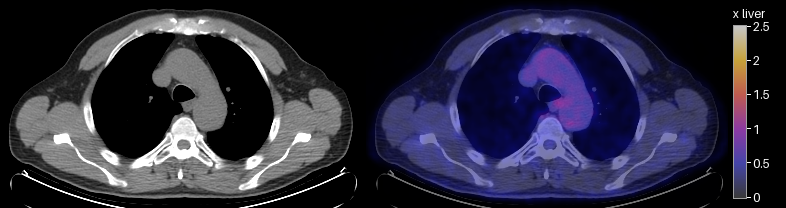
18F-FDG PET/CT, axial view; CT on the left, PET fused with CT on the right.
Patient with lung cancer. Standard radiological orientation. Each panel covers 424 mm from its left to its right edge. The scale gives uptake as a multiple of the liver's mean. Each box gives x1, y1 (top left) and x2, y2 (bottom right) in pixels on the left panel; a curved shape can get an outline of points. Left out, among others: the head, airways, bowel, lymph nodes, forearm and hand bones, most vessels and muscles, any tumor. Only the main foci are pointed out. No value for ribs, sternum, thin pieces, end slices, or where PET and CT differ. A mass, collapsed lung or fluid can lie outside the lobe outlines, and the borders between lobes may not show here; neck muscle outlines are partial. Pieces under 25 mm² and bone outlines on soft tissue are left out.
The slice passes through the chest.
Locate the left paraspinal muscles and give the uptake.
At x1=185 y1=159 x2=208 y2=181; about 0.3 x liver.
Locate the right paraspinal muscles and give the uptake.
At x1=154 y1=158 x2=176 y2=180; about 0.3 x liver.
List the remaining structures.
Sternum: x1=171 y1=19 x2=203 y2=34
Right scapula: outline 62,133 68,134 72,144 82,157 126,183 110,182 100,168 82,159 70,144 56,143 54,136
Upper lobe of the left lung: x1=196 y1=35 x2=272 y2=153; about 0.2 x liver
Aorta: x1=169 y1=49 x2=226 y2=129; about 0.7 x liver
Left scapula: outline 300,132 309,134 308,140 297,141 285,157 261,173 256,185 240,188 242,183 280,159
Lower lobe of the left lung: outline 211,145 225,150 251,153 250,155 234,160 233,158 220,155
Vertebrae (parts of two levels): x1=172 y1=117 x2=197 y2=137 and outline 174,135 193,138 195,146 210,160 211,165 193,155 184,158 171,155 155,163 154,159 172,144 and x1=178 y1=170 x2=181 y2=178
Right ribs: x1=105 y1=32 x2=138 y2=65 and x1=85 y1=105 x2=93 y2=131 and outline 167,134 172,137 171,143 152,159 150,165 134,166 139,158 154,149 and x1=102 y1=151 x2=118 y2=164
Upper lobe of the right lung: x1=92 y1=34 x2=181 y2=157; about 0.2 x liver
Left ribs: x1=239 y1=44 x2=268 y2=83 and x1=269 y1=119 x2=278 y2=140 and outline 200,135 207,147 220,160 220,166 217,167 215,162 197,144 196,139 and x1=245 y1=157 x2=260 y2=168